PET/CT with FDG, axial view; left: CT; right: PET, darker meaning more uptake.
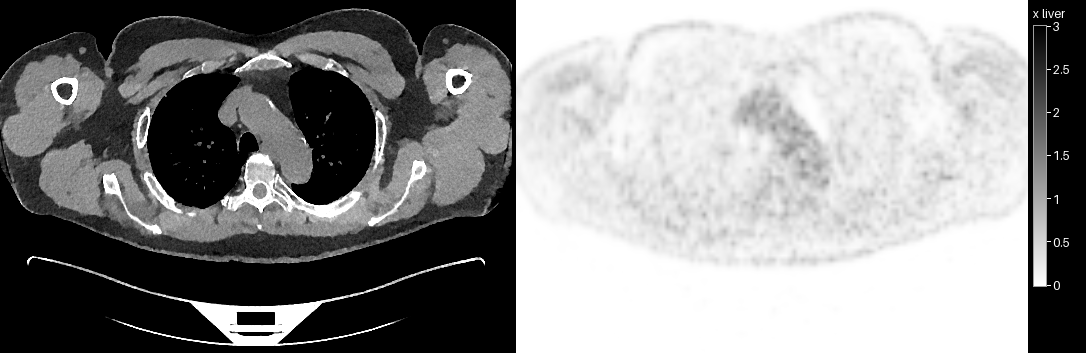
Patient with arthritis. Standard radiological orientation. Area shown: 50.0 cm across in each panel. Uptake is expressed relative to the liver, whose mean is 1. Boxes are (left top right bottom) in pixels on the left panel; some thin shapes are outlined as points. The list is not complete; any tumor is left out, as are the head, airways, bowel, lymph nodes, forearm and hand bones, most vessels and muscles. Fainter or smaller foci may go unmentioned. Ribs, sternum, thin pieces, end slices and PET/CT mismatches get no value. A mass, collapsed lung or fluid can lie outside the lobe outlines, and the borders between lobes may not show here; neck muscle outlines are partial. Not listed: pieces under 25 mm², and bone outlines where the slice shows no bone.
Chest.
On this slice:
Left upper lobe: (288 67 375 203); mean uptake 0.2 times the liver's
Right upper lobe: (147 73 244 207); mean uptake 0.2 times the liver's
Aorta: (239 92 312 183); mean uptake 0.8 times the liver's
Left deep back muscles: (264 205 300 227); mean uptake 0.4 times the liver's
Right deep back muscles: (220 205 256 227); mean uptake 0.4 times the liver's
Left humerus: (447 67 472 94); mean uptake 0.3 times the liver's
Right humerus: (50 76 77 104); mean uptake 0.3 times the liver's
Left scapula: outline 416,161 424,162 426,174 410,185 406,198 397,209 377,223 371,224 371,219 389,213 404,198 411,170; mean uptake 0.3 times the liver's
Right scapula: outline 106,175 114,175 119,185 120,197 128,212 143,224 157,225 160,232 153,232 133,220 129,217 121,199 117,195 107,194 103,184; mean uptake 0.5 times the liver's
Sternum: (240 53 288 69)
Vertebra: (229 155 291 213); mean uptake 0.5 times the liver's
Right ribs: (184 63 203 76) and (137 106 150 145) and outline 144,170 156,179 177,210 164,206 149,189 144,179 and (222 197 230 205)
Left ribs: (323 60 345 75) and (375 108 385 162) and outline 277,176 297,197 312,205 328,205 357,190 362,193 348,209 336,215 319,216 294,207 276,186